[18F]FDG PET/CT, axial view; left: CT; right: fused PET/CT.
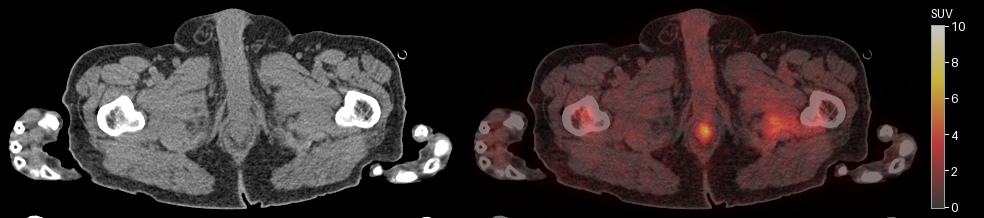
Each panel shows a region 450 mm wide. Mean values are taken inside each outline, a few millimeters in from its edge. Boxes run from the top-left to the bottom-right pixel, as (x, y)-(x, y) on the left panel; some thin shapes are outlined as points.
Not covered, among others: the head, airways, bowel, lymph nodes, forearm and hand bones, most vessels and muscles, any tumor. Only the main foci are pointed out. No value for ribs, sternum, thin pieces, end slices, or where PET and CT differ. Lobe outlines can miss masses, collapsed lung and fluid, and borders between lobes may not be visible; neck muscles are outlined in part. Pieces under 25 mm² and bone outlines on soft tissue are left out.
Upper thighs.
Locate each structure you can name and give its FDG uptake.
Outlined structures:
Left gluteus maximus: (274, 135)-(373, 188); mean SUV 0.9
Right gluteus maximus: (100, 141)-(210, 192); mean SUV 0.9
Left femur: (336, 91)-(380, 127); mean SUV 1.3
Right femur: (97, 95)-(143, 135); mean SUV 1.7
Focal uptake in the region below the hip bones, near the midline, at (234, 124)-(245, 137): SUV up to 6.9 here. There is a focus of increased uptake in the left thigh (SUV up to 4.8 here), at (305, 116)-(320, 131).